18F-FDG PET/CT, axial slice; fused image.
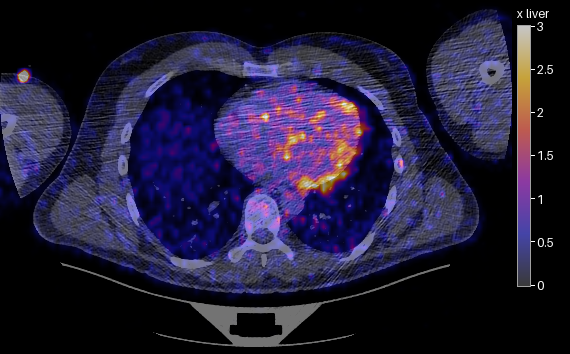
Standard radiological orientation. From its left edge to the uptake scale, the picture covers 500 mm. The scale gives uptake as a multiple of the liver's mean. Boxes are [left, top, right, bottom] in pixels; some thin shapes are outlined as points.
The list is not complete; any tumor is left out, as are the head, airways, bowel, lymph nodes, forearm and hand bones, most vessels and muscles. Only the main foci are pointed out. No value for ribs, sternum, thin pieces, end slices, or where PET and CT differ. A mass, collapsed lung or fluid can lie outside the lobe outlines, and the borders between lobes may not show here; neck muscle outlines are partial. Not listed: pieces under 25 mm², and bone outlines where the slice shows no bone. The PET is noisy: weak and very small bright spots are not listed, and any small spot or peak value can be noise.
Thoracic level.
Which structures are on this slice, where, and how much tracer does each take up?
On this slice:
Left lower lobe: [288, 175, 389, 253]; mean uptake 0.5 times the liver's
Right lower lobe: [129, 141, 252, 258]; mean uptake 0.4 times the liver's
Right middle lobe: [130, 70, 248, 155]; mean uptake 0.4 times the liver's
Left upper lobe: outline 322,78 361,93 377,107 392,139 392,175 389,181 374,175 342,174 355,157 361,124 355,105 334,89 315,81; mean uptake 0.3 times the liver's
Myocardium: outline 328,96 342,97 356,108 360,117 360,138 347,167 334,178 314,184 304,181 303,176 325,173 348,149 352,120 345,108 339,104 323,105 280,147 277,139 304,106; mean uptake 1.4 times the liver's
Left atrium: [260, 153, 302, 179]; mean uptake 0.9 times the liver's
Right atrium: [215, 113, 274, 170]; mean uptake 0.8 times the liver's
Left ventricle: [280, 105, 351, 175]; mean uptake 1.2 times the liver's
Right ventricle: [240, 80, 330, 141]; mean uptake 1.0 times the liver's
Aorta: [281, 191, 304, 217]; mean uptake 0.8 times the liver's
Left deep back muscles: [269, 253, 316, 276]; mean uptake 0.2 times the liver's
Right deep back muscles: [215, 253, 259, 278]; mean uptake 0.2 times the liver's
Left humerus: [479, 60, 504, 84]; mean uptake 0.2 times the liver's
Right humerus: [1, 114, 16, 136]; mean uptake 0.3 times the liver's
Sternum: [241, 62, 280, 76]
Vertebrae (parts of two levels): [244, 194, 279, 235] and outline 248,239 260,245 275,239 280,240 291,251 291,258 277,247 263,252 251,247 244,250 237,261 232,261 229,253 and [261, 254, 265, 266]; mean uptake 0.7 times the liver's
Right ribs: [146, 71, 171, 95] and [121, 123, 131, 141] and [118, 156, 126, 173] and [126, 194, 137, 224] and [171, 257, 211, 267]
Left ribs: [358, 86, 382, 109] and [392, 128, 400, 144] and [395, 154, 402, 172] and [386, 187, 396, 212] and [341, 233, 374, 259]
A focus of increased uptake lies in or beside the right arm, at [17, 69, 30, 82]; peak above 3 times the liver's mean, the top of the scale. Tracer in an arm vein, in the injection line or on the skin can give uptake in or beside an arm.